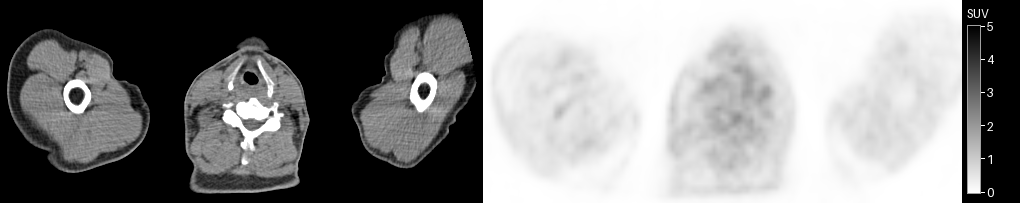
PET/CT with FDG, axial slice; CT on the left, PET in inverted gray scale on the right.
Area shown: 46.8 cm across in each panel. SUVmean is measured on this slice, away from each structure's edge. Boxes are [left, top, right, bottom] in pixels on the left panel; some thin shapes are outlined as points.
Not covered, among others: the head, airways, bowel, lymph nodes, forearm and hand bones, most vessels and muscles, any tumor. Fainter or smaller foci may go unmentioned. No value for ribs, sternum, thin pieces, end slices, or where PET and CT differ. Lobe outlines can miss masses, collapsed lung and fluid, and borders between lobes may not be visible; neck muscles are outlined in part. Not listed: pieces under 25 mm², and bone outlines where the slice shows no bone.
Level of the middle cervical spine.
The left humerus is at [410, 72, 436, 111], SUVmean 0.4. The right humerus is at [64, 79, 90, 113], SUVmean 0.6. The cervical vertebrae (parts of two levels) are at [237, 98, 282, 119] and [237, 106, 244, 117] and outline 226,109 230,109 238,117 246,131 254,132 262,128 261,133 248,139 238,125 232,125 223,119 and [265, 118, 278, 125] and [262, 121, 279, 131] and [242, 138, 253, 150], SUVmean 1.4.